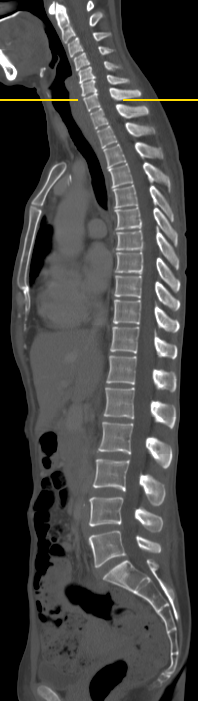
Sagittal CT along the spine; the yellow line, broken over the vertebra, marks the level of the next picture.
The line runs through the body of C7.
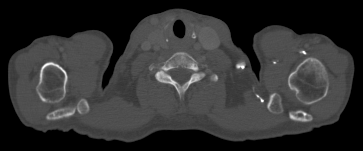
Axial CT, bone window.
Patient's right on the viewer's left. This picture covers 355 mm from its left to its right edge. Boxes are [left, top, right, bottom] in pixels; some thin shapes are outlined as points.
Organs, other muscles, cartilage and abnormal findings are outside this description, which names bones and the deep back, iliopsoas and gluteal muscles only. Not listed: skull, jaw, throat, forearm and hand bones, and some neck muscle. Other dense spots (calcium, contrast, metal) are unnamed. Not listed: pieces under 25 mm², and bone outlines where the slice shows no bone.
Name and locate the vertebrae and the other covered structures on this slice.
C7 vertebra: outline 177,52 190,55 196,61 197,69 182,66 168,69 165,72 172,80 182,86 194,73 203,73 202,79 192,82 180,97 171,83 157,80 155,73 160,71 159,68 149,69 152,63 163,66. Part of T1 at [211, 75, 217, 80]. The left clavicle is at [266, 93, 281, 112]. The right clavicle is at [77, 98, 89, 113]. Left humerus: [288, 57, 328, 104]. Right humerus at [36, 61, 68, 105]. The left scapula is at [290, 110, 311, 121]. Right scapula: [47, 104, 76, 120]. Left deep back muscles (part): [188, 87, 210, 111]. The right deep back muscles (part) are at [149, 87, 174, 111].